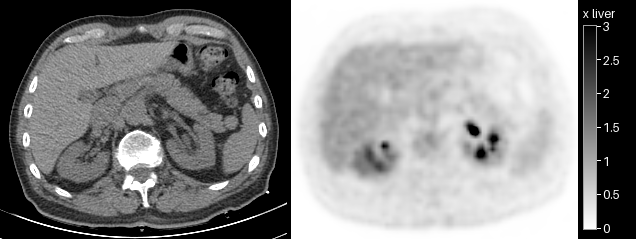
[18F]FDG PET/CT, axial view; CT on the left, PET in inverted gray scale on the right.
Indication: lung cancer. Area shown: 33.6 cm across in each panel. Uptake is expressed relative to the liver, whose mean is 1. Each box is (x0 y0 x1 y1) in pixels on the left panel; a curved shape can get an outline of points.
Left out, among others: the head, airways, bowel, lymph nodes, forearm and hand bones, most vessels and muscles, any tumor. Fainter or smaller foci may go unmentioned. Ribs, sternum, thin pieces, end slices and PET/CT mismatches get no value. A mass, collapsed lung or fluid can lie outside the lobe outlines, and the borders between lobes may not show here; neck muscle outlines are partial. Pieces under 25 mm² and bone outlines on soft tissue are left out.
Abdomen.
[{"structure": "left adrenal gland", "location": "(164 111 167 115)"}, {"structure": "gallbladder", "location": "(79 91 88 97)"}, {"structure": "left kidney", "location": "(166 124 214 169)", "uptake": "mean uptake 1.5 times the liver's"}, {"structure": "right kidney", "location": "(57 142 108 181)", "uptake": "mean uptake 1.5 times the liver's"}, {"structure": "liver", "location": "(29 41 177 173)", "uptake": "here 1.0 times the whole liver's mean"}, {"structure": "pancreas", "location": "outline 161,74 173,75 207,111 222,116 226,129 216,132 190,115 180,113 163,95 142,82 and (118 88 126 95)", "uptake": "mean uptake 0.6 times the liver's"}, {"structure": "spleen", "location": "(223 103 258 173)", "uptake": "mean uptake 0.7 times the liver's"}, {"structure": "stomach", "location": "(162 43 194 74)", "uptake": "mean uptake 0.6 times the liver's"}, {"structure": "aorta", "location": "(122 98 146 124)", "uptake": "mean uptake 0.8 times the liver's"}, {"structure": "inferior vena cava", "location": "(93 98 117 124)", "uptake": "mean uptake 0.9 times the liver's"}, {"structure": "left deep back muscles", "location": "(150 182 206 211)", "uptake": "mean uptake 0.3 times the liver's"}, {"structure": "right deep back muscles", "location": "(80 187 138 213)", "uptake": "mean uptake 0.4 times the liver's"}, {"structure": "right psoas", "location": "(113 160 116 169)"}, {"structure": "vertebrae (parts of two levels)", "location": "(118 131 158 168) and (122 176 132 188) and outline 148,180 151,180 153,185 146,189 147,206 145,206 140,191 138,189 132,189 131,186 134,182 143,184", "uptake": "mean uptake 1.1 times the liver's"}, {"structure": "right ribs", "location": "(30 77 36 91) and (24 105 31 116) and (23 133 28 146) and (30 164 39 177) and (55 188 70 197)"}, {"structure": "left ribs", "location": "(247 67 254 81) and (255 96 261 106) and (259 123 265 136) and (250 157 258 170) and (210 182 227 189)"}]
Increased uptake in or close to the left kidney lies at (176 123 188 135), (184 146 195 158) and (197 133 207 150); brightest of these: peak above 3 times the liver's mean, the top of the scale. Increased uptake in or close to the right kidney lies at (75 150 90 169) and (90 143 97 148); highest among them: peak above 3 times the liver's mean, the top of the scale.